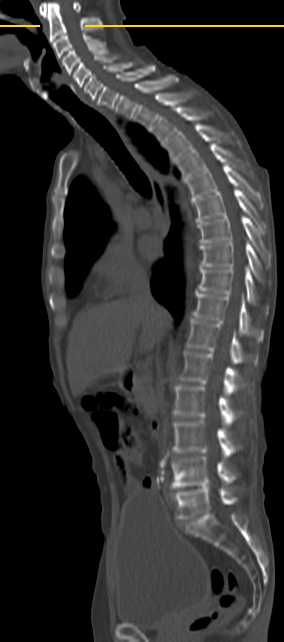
The yellow line on this side view shows where the following axial slice lies.
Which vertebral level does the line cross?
The line crosses the C2 vertebral body.
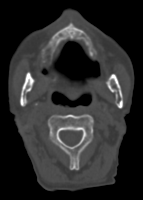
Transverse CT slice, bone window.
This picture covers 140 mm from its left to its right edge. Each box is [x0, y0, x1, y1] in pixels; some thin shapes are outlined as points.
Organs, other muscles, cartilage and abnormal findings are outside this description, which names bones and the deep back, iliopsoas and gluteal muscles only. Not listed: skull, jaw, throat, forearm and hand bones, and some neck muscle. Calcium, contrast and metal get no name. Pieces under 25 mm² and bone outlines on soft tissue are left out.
On this slice:
C2: [47, 114, 93, 169]